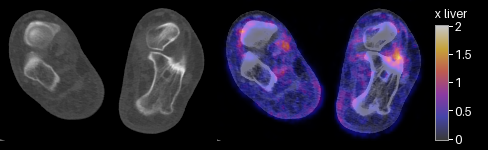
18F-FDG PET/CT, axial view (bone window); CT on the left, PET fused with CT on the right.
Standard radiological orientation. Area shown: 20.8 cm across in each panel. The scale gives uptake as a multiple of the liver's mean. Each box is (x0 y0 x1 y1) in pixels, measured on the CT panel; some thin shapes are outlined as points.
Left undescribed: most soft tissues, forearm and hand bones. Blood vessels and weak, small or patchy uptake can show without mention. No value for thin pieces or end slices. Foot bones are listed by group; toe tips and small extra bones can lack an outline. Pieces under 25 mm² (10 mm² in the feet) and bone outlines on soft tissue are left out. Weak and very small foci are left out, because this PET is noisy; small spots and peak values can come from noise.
Ankle or foot level.
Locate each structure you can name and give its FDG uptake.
[{"structure": "left tarsal bones", "location": "(135 22 187 115)", "uptake": "mean uptake 0.2 times the liver's away from the focus"}, {"structure": "right tarsal bones", "location": "(23 21 59 90)", "uptake": "mean uptake 0.2 times the liver's"}]
A focus of increased uptake lies in the left tarsal bones, at (167 47 190 67); peak uptake 1.6 times the liver's mean. Blood vessels and other physiologic uptake can look like this, as can disease.